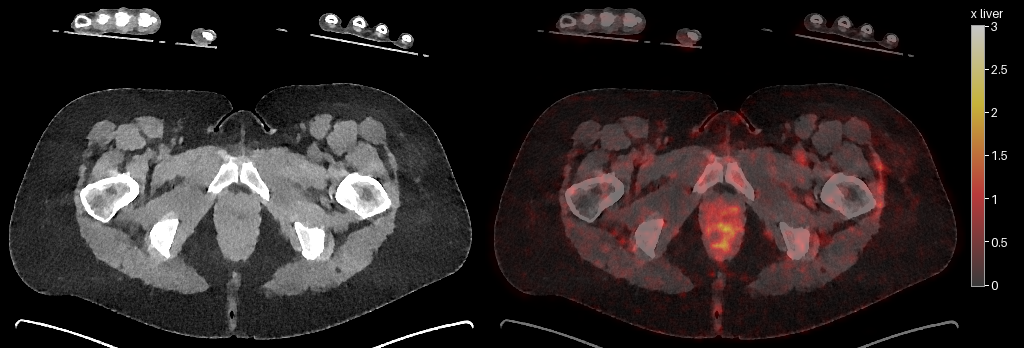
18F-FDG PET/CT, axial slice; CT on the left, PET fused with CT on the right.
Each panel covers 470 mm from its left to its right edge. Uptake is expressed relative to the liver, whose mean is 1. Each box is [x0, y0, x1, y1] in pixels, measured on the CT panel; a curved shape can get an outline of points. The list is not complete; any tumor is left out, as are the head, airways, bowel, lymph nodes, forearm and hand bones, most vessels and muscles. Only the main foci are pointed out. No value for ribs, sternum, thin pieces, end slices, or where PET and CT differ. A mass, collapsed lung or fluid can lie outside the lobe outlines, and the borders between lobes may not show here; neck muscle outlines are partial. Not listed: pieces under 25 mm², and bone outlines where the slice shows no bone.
The slice passes through the pelvis.
Left gluteus maximus, outline 382,220 390,223 389,233 369,261 347,278 318,290 294,291 280,296 273,296 268,290 268,283 282,269 298,263 324,262 355,232, about 0.2 x liver. Right gluteus maximus, outline 85,220 121,232 145,254 184,266 203,280 204,287 198,291 161,287 114,267 94,253 85,241 81,228, about 0.2 x liver. Left iliopsoas muscle at [330, 165, 343, 177]. Right iliopsoas muscle, [128, 157, 146, 176], about 0.3 x liver. Left ischium [292, 222, 324, 259]: about 0.4 x liver. Left pubis [240, 161, 274, 204]: about 0.6 x liver. The right ischium is at [149, 219, 178, 258], about 0.3 x liver. The right pubis is at [208, 159, 238, 193], about 0.5 x liver. Left femur [335, 173, 390, 216]: about 0.2 x liver. Right femur, [80, 173, 138, 221], about 0.2 x liver.